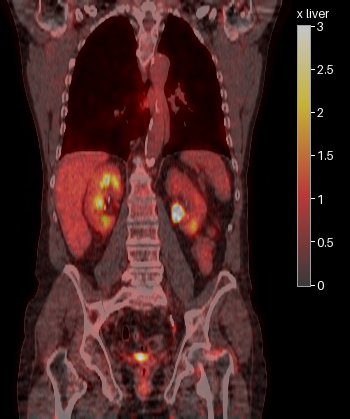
[18F]FDG PET/CT, coronal reformat; fused image.
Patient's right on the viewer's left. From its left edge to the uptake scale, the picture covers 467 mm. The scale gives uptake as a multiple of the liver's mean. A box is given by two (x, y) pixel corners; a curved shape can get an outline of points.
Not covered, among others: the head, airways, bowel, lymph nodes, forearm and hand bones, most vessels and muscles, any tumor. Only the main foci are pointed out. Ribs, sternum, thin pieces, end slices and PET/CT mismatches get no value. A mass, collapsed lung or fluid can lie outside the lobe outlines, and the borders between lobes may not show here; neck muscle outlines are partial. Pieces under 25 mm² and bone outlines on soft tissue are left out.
The plane lies in the middle of the trunk.
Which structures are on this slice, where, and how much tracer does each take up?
The left kidney is at (165, 169)-(205, 234), mean uptake 1.0 times the liver's. Right kidney, (85, 163)-(122, 230), mean uptake 1.4 times the liver's. The liver is at (55, 153)-(107, 259), here 1.0 times the whole liver's mean. The left lower lobe is at (163, 72)-(229, 155), mean uptake 0.3 times the liver's. Right lower lobe (61, 75)-(148, 158): mean uptake 0.3 times the liver's. Left upper lobe (158, 16)-(221, 115): mean uptake 0.2 times the liver's. Right upper lobe (69, 16)-(139, 96): mean uptake 0.2 times the liver's. The pancreas is at (198, 178)-(204, 190). Spleen, (181, 150)-(230, 202), mean uptake 0.7 times the liver's. Aorta, (145, 53)-(169, 162), mean uptake 0.6 times the liver's. Pulmonary artery: (177, 88)-(182, 96). Left deep back muscles at (156, 0)-(164, 5). Right deep back muscles: (128, 0)-(141, 5). Left gluteus medius, (222, 291)-(249, 346), mean uptake 0.3 times the liver's. Right gluteus medius (37, 275)-(74, 355): mean uptake 0.3 times the liver's. Left gluteus minimus, (209, 303)-(224, 346), mean uptake 0.2 times the liver's. Right gluteus minimus: (69, 310)-(82, 349). Left iliopsoas outline (158, 203) (163, 206) (173, 237) (180, 250) (180, 255) (183, 256) (185, 265) (189, 269) (192, 299) (196, 299) (205, 285) (208, 284) (208, 281) (213, 281) (215, 285) (215, 290) (206, 302) (200, 306) (200, 309) (188, 309) (187, 303) (173, 290) (168, 280) (165, 260) (162, 255) (160, 216) (157, 212): mean uptake 0.2 times the liver's. Right psoas, (96, 206)-(125, 284), mean uptake 0.2 times the liver's. Right iliopsoas at (82, 281)-(101, 302). Left ilium, acetabulum and ischium, outline (220, 272) (229, 272) (235, 278) (235, 287) (232, 290) (227, 290) (226, 293) (222, 293) (219, 299) (216, 300) (208, 319) (207, 337) (210, 344) (209, 349) (196, 349) (195, 352) (191, 353) (192, 371) (180, 378) (173, 402) (166, 402) (164, 391) (173, 377) (181, 344) (186, 337) (184, 316) (189, 310) (201, 310) (202, 306) (216, 293), mean uptake 0.4 times the liver's. Right ilium, acetabulum and ischium outline (64, 266) (74, 266) (76, 269) (79, 275) (80, 290) (88, 303) (98, 303) (99, 300) (104, 303) (105, 315) (98, 328) (98, 337) (107, 353) (112, 377) (121, 391) (120, 402) (112, 402) (102, 393) (100, 375) (93, 371) (92, 368) (88, 368) (81, 355) (80, 350) (84, 330) (83, 310) (81, 300) (72, 284) (71, 278) (64, 271): mean uptake 0.4 times the liver's. Sacrum, (105, 285)-(166, 315), mean uptake 0.5 times the liver's. Left clavicle: (197, 6)-(208, 18). Right clavicle: (85, 6)-(96, 15). Left femur (188, 347)-(232, 418): mean uptake 0.3 times the liver's. Right femur (46, 350)-(85, 418): mean uptake 0.2 times the liver's. Left humerus (223, 0)-(253, 33): mean uptake 0.2 times the liver's. The right humerus is at (37, 0)-(67, 33), mean uptake 0.2 times the liver's. Left scapula: (224, 25)-(238, 40) and (209, 9)-(215, 21). The right scapula is at (52, 25)-(65, 37) and (75, 9)-(82, 21). Vertebrae (parts of 12 levels) (146, 0)-(150, 2) and (141, 3)-(155, 12) and (127, 6)-(143, 18) and (152, 6)-(168, 18) and (138, 19)-(158, 40) and (137, 41)-(155, 55) and (138, 53)-(150, 65) and (132, 163)-(147, 177) and (129, 181)-(153, 199) and (127, 200)-(156, 221) and (127, 225)-(159, 243) and (127, 247)-(160, 265) and (122, 269)-(162, 284): mean uptake 0.6 times the liver's. The right ribs are at (111, 6)-(123, 15) and (91, 19)-(103, 30) and (130, 22)-(134, 27) and (78, 41)-(84, 49) and (69, 59)-(74, 68) and (66, 75)-(70, 87) and (62, 94)-(67, 102) and (61, 109)-(66, 118) and (61, 125)-(64, 133) and (56, 147)-(60, 158) and (50, 175)-(54, 187) and (53, 213)-(55, 221). Left ribs: (170, 9)-(178, 15) and (160, 25)-(165, 27) and (195, 28)-(202, 43) and (212, 56)-(216, 62) and (217, 72)-(221, 80) and (221, 91)-(226, 99) and (222, 103)-(227, 112) and (224, 119)-(229, 127) and (227, 134)-(231, 146) and (232, 159)-(237, 171) and (236, 191)-(238, 199) and (229, 225)-(231, 230).
Increased uptake in or close to the left kidney lies at (172, 203)-(183, 221); peak above 3 times the liver's mean, the top of the scale. Increased uptake in or close to the right kidney lies at (96, 197)-(102, 208), (102, 175)-(110, 187) and (113, 178)-(117, 183); highest among them: peak above 3 times the liver's mean, the top of the scale.
There is increased uptake at (135, 353)-(145, 359) (peak above 3 times the liver's mean, the top of the scale).